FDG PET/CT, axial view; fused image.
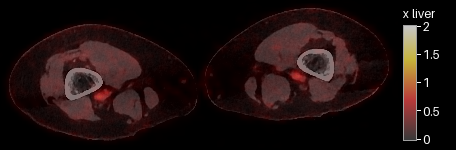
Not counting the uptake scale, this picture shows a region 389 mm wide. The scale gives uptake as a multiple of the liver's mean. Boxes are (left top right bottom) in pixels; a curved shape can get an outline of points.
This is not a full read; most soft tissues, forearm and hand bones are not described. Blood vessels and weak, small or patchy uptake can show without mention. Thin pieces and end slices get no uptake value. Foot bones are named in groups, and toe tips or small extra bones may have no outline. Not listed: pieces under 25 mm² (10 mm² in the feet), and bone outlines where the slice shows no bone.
Thighs.
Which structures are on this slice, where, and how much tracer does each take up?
Left femur, (297 47 335 80), about 0.1 x liver. The right femur is at (64 67 103 99), about 0.1 x liver.